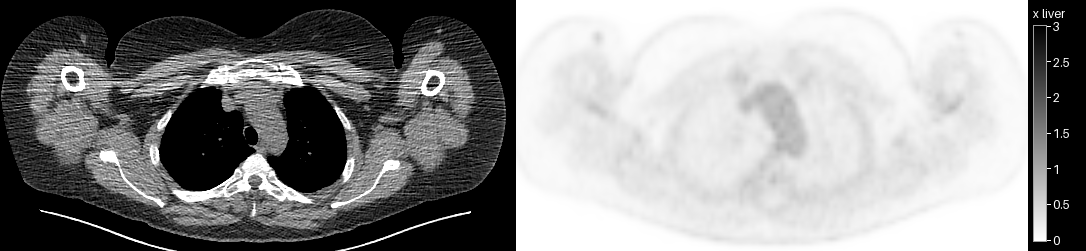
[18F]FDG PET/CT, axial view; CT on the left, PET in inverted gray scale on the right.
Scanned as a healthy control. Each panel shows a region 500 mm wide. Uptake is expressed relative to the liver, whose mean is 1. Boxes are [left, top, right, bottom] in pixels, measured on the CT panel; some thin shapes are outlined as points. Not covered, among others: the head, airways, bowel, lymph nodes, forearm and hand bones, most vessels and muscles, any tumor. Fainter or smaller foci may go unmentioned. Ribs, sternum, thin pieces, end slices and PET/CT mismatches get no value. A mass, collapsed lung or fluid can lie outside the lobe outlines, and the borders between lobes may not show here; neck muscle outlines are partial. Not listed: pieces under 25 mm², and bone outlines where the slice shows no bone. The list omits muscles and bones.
Chest.
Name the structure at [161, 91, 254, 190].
Right upper lobe, mean uptake 0.2 times the liver's.
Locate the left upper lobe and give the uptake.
At [269, 91, 344, 190]; mean uptake 0.3 times the liver's.
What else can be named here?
Aorta: [250, 97, 284, 141]; mean uptake 0.8 times the liver's